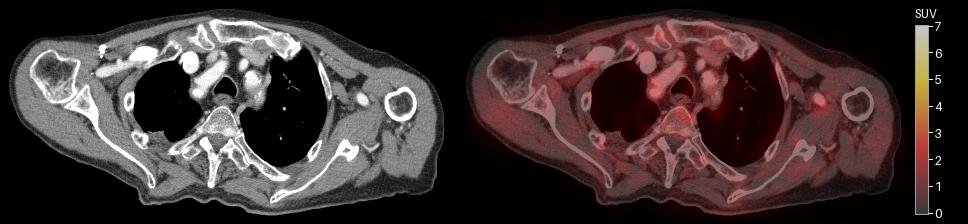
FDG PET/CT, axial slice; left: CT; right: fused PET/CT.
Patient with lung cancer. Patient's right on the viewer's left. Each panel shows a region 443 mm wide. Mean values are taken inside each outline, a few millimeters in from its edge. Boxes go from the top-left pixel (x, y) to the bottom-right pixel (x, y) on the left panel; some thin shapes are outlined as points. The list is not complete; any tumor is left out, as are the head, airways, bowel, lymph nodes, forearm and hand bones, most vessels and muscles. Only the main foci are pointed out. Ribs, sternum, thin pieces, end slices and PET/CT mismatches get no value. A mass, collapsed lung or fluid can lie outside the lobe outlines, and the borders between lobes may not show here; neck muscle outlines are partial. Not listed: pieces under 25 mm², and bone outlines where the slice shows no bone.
Chest.
Outlined structures:
- Right lower lobe: (134, 104) to (144, 118)
- Left upper lobe: (241, 51) to (326, 166); SUVmean about 0.5
- Right upper lobe: (136, 62) to (201, 140); SUVmean about 0.5
- Left deep back muscles: (219, 161) to (246, 183); SUVmean about 0.9
- Right deep back muscles: (179, 154) to (207, 177); SUVmean about 0.9
- Right clavicle: (187, 24) to (213, 48); SUVmean about 1.6
- Left humerus: (384, 86) to (416, 121); SUVmean about 0.5
- Right humerus: (30, 50) to (79, 103); SUVmean about 0.5
- Left scapula: outline (343, 139) (358, 147) (350, 160) (342, 155) (337, 156) (305, 187) (276, 201) (271, 200) (280, 189) (295, 190) (314, 178) (332, 158)
- Right scapula: outline (84, 85) (88, 86) (96, 105) (101, 132) (150, 172) (154, 179) (152, 187) (146, 172) (108, 144) (85, 115) (65, 107); SUVmean about 1.0
- Sternum: (209, 20) to (269, 42)
- Vertebrae (parts of two levels): (201, 107) to (238, 135) and (201, 138) to (210, 147) and (221, 141) to (247, 169) and outline (202, 145) (209, 148) (211, 153) (218, 154) (221, 158) (216, 167) (213, 186) (208, 186) (210, 161) (208, 160) (208, 153) and (184, 145) to (198, 157); SUVmean about 1.5
- Right ribs: (162, 45) to (180, 61) and (125, 93) to (134, 109) and (133, 132) to (148, 148) and (171, 132) to (199, 153)
- Left ribs: (281, 43) to (300, 57) and (319, 65) to (330, 99) and outline (240, 135) (254, 154) (286, 178) (272, 179) (250, 162) (235, 139) and (307, 142) to (320, 160)